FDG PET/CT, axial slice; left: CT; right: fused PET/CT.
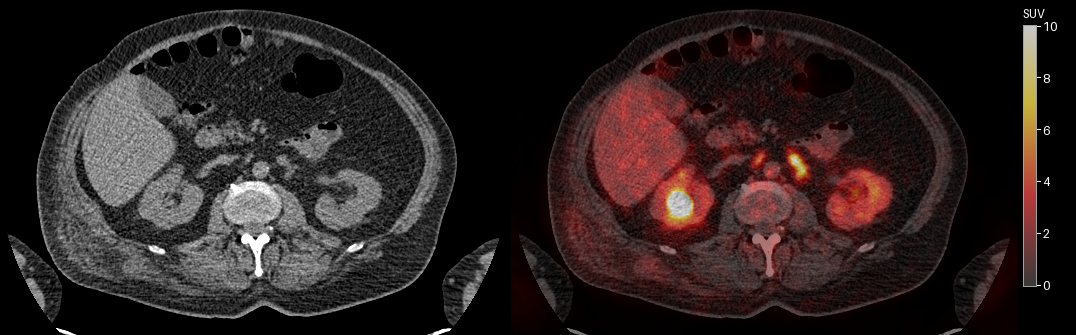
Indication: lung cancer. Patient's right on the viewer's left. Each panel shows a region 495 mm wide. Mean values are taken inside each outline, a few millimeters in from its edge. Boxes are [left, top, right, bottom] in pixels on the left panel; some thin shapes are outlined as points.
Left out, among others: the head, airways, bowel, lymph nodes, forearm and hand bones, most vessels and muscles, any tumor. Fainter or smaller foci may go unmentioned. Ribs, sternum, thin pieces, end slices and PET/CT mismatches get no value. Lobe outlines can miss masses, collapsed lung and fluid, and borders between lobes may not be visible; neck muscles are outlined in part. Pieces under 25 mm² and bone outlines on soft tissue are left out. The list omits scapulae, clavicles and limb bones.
Abdominal level.
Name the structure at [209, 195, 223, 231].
Right psoas, SUVmean 0.4.
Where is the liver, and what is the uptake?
At [82, 74, 175, 205]; SUVmean 2.4.
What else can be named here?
Left deep back muscles: [264, 235, 328, 287]; SUVmean 0.7
Right kidney: [138, 165, 203, 228]; SUVmean 9.4
Right deep back muscles: [186, 245, 252, 288]; SUVmean 0.6
Aorta: [252, 160, 268, 178]; SUVmean 2.6
Left rib: [349, 242, 363, 250]
Gallbladder: [138, 77, 175, 116]; SUVmean 1.6
Right rib: [149, 246, 163, 253]
Left psoas: [279, 188, 305, 224]; SUVmean 1.0
Left kidney: [315, 169, 380, 228]; SUVmean 3.7
Inferior vena cava: [216, 154, 235, 164]
Vertebrae (parts of two levels): [230, 182, 276, 198] and outline 245,234 254,240 262,234 269,237 269,241 263,244 259,251 259,267 262,271 259,276 256,275 256,256 253,250 249,244 242,243 242,236
Pancreas: [222, 120, 249, 141]
Increased uptake in or close to the left kidney lies at [341, 187, 348, 197], [346, 212, 359, 217] and [349, 172, 370, 208]; brightest of these: peak SUV 5.5 in this picture. On PET there is increased uptake at [153, 170, 187, 225], in or next to the right kidney (peak above SUV 10, the top of the scale).
There is also increased uptake at [244, 155, 251, 165] (peak SUV 5.1 in this picture), outside the named organs. Uptake is also increased at [277, 150, 296, 178] (peak above SUV 10, the top of the scale).